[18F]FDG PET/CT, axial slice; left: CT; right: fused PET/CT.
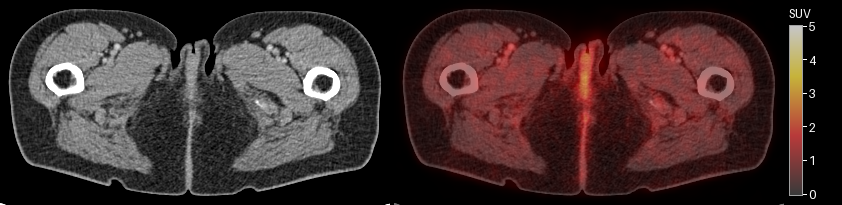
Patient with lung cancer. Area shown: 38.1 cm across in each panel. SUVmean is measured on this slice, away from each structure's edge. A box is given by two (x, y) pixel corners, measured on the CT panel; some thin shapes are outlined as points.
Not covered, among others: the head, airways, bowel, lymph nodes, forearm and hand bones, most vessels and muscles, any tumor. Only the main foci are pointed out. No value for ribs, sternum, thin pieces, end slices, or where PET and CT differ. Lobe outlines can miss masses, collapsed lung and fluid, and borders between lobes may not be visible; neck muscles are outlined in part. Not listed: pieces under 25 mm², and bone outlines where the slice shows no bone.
Upper thighs.
Left gluteus maximus (240, 115)-(331, 168): SUVmean about 0.8. Right gluteus maximus (55, 114)-(145, 167): SUVmean about 0.7. The left femur is at (303, 66)-(339, 100), SUVmean about 0.7. The right femur is at (45, 62)-(84, 95), SUVmean about 0.7.